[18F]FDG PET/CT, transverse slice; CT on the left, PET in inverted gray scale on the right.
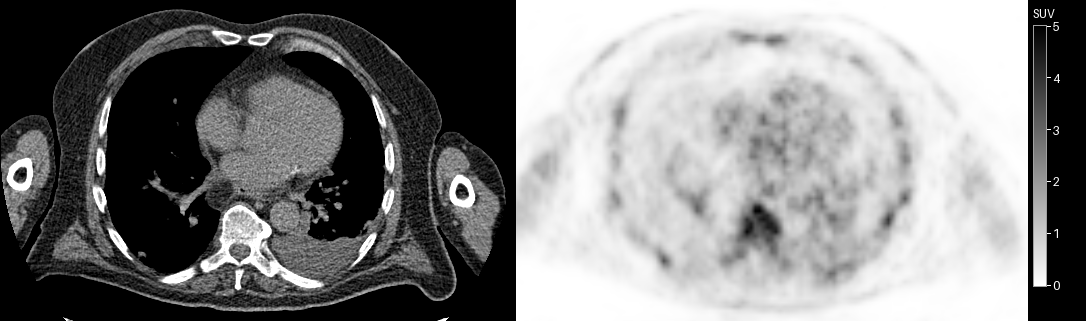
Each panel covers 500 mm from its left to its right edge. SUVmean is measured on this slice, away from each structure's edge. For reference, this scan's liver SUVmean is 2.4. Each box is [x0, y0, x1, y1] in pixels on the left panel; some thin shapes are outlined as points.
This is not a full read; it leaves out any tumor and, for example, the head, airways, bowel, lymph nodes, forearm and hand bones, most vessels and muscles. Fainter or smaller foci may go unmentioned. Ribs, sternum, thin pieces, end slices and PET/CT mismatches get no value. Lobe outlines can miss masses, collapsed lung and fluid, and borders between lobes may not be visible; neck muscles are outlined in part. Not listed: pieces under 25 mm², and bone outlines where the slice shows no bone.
Thoracic level.
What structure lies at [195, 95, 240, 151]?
Right atrium, SUVmean 1.6, below the liver.
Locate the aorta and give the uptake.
At [269, 202, 299, 231] and [246, 128, 251, 134]; SUVmean 1.4, below the liver.
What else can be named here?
Left upper lobe: outline 291,52 322,55 344,68 364,89 376,115 384,154 382,167 357,165 332,170 345,137 345,115 331,90 302,68 284,60 284,55; SUVmean 0.6, well below the liver
Left atrium: [221, 148, 294, 190]; SUVmean 1.6, below the liver
Right ventricle: [234, 74, 311, 121]; SUVmean 1.4, below the liver
Left ventricle: [260, 102, 333, 167]; SUVmean 1.6, below the liver
Right deep back muscles: [194, 266, 233, 290]; SUVmean 0.8
Myocardium: outline 308,92 319,92 333,98 342,112 344,131 330,161 313,173 301,174 295,168 317,157 331,141 334,122 329,109 320,102 309,102 287,127 278,128 266,122 295,98; SUVmean 1.2, below the liver
Left humerus: [449, 174, 474, 207]; SUVmean 0.9
Right middle lobe: [107, 46, 250, 156]; SUVmean 0.6, well below the liver
Left deep back muscles: [244, 269, 282, 291]; SUVmean 0.8
Sternum: [216, 31, 271, 45]
Left lower lobe: [306, 166, 382, 240] and [309, 206, 317, 217]; SUVmean 1.1, below the liver
Vertebrae (parts of two levels): [204, 206, 274, 276] and [235, 269, 242, 288]; SUVmean 3.5
Right humerus: [7, 158, 32, 190]; SUVmean 1.2
Left ribs: [372, 97, 384, 127] and [385, 145, 393, 171] and [382, 189, 392, 213] and [355, 234, 374, 263] and outline 265,241 267,249 283,269 320,284 318,286 297,284 274,269 270,257 262,249
Right ribs: [100, 100, 110, 135] and [97, 149, 104, 174] and [94, 187, 105, 211] and [110, 230, 129, 257] and [163, 268, 194, 282]
Right lower lobe: [106, 138, 219, 271]; SUVmean 1.0, below the liver